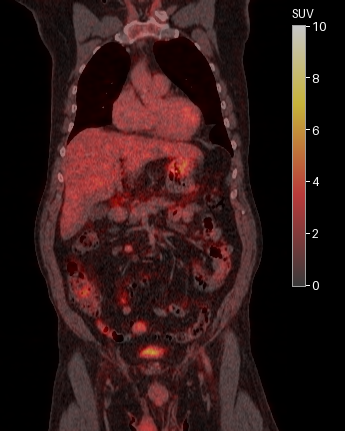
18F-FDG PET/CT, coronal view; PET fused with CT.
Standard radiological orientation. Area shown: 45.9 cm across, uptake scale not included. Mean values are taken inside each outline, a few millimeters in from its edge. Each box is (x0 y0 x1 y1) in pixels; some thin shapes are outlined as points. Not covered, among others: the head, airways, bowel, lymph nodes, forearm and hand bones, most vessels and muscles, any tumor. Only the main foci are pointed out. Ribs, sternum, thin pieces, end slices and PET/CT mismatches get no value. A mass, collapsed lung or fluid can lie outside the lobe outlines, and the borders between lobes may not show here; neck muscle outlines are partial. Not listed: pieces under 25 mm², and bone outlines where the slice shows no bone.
The plane lies in the middle of the trunk.
| Structure | Location | Uptake |
|---|---|---|
| bladder | (141 347 162 357) | SUV up to 6.0 here |
| gallbladder | (88 204 106 220) | mean SUV 1.1 |
| liver | outline 90,127 101,129 105,133 118,133 124,137 185,142 196,146 201,158 189,155 158,156 153,160 149,160 135,179 130,177 124,170 124,157 119,156 114,163 114,168 116,171 120,169 121,179 113,187 113,194 106,200 96,201 82,226 68,239 63,239 60,235 60,217 62,216 63,201 65,200 63,163 65,162 66,146 77,133 | mean SUV 2.6 |
| lower lobe of the left lung | (211 124 231 153) | - |
| lower lobe of the right lung | outline 86,124 104,125 86,126 85,128 79,130 70,140 68,140 73,127 85,126 | - |
| middle lobe of the right lung | (74 88 120 126) | mean SUV 0.6 |
| upper lobe of the left lung | (154 39 222 126) | mean SUV 0.5 |
| upper lobe of the right lung | (77 45 129 93) | mean SUV 0.5 |
| pancreas | outline 152,197 157,199 163,197 166,201 173,203 163,209 162,207 148,207 144,210 144,215 133,224 129,222 129,214 136,204 149,201 | mean SUV 1.6 |
| stomach with its contents | (166 156 195 192) | mean SUV 2.5; in or next to it: SUV up to 5.0 here |
| heart muscle | outline 169,94 189,97 200,111 199,128 196,134 187,140 168,140 154,132 152,109 158,112 165,130 172,135 184,135 191,130 195,123 194,111 186,102 174,100 167,106 162,106 161,97 | mean SUV 2.0 |
| right atrium | (112 86 143 132) | mean SUV 2.2 |
| left ventricle | (152 101 194 134) | mean SUV 2.7 |
| right ventricle | (140 107 153 132) | - |
| aorta | (131 64 153 104) | mean SUV 2.2 |
| left femoral artery | (202 354 209 368) | - |
| portal or splenic vein | (145 208 156 213) and (115 161 120 170) and (116 182 121 190) | - |
| pulmonary trunk | (152 75 170 95) | mean SUV 2.2 |
| left clavicle | (155 11 165 20) | - |
| sternum | (124 17 162 42) | - |
| right ribs | (93 47 99 53) and (79 66 84 72) and (73 86 76 93) and (72 105 76 111) and (68 124 72 132) and (60 148 64 155) and (58 172 62 181) | - |
| left ribs | (175 30 177 33) and (195 43 198 48) and (209 64 213 70) and (216 84 219 91) and (220 101 224 108) and (224 118 228 126) and (230 141 235 149) and (232 169 235 177) and (230 189 235 198) | - |
There is increased uptake outside the named organs at (80 290 87 293) (SUV up to 4.5 here).